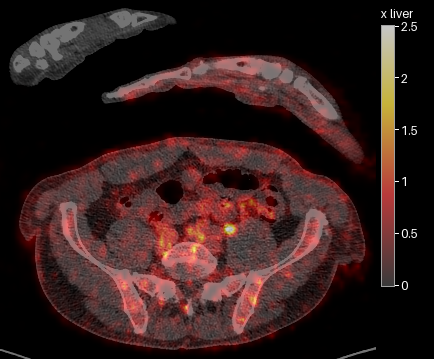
[18F]FDG PET/CT, transverse slice; PET fused with CT.
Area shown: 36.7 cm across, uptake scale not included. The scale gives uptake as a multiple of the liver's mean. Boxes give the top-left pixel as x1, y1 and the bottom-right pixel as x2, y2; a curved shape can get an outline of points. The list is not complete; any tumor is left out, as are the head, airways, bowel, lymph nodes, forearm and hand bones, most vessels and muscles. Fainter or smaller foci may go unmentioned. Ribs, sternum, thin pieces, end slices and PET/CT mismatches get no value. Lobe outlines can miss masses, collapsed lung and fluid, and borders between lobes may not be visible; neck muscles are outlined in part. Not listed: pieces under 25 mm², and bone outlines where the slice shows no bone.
Pelvic level.
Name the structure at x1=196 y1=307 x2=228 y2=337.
Left deep back muscles, mean uptake 0.2 times the liver's.
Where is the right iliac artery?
At x1=160 y1=227 x2=173 y2=235.
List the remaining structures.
Right ilium: outline 68,201 76,206 76,228 85,248 108,266 127,269 130,273 131,283 148,316 144,332 134,331 114,279 75,251 63,234 60,204; mean uptake 0.6 times the liver's
Right gluteus maximus: x1=83 y1=300 x2=124 y2=328; mean uptake 0.1 times the liver's
Sacrum: x1=131 y1=272 x2=175 y2=295 and x1=205 y1=273 x2=245 y2=295; mean uptake 0.5 times the liver's
Left gluteus maximus: x1=256 y1=307 x2=281 y2=322
Left gluteus medius: outline 322,241 325,241 324,258 305,282 284,299 260,306 260,295 269,279 301,261; mean uptake 0.2 times the liver's
Right iliac vein: x1=156 y1=236 x2=171 y2=252
Right deep back muscles: x1=151 y1=303 x2=185 y2=337; mean uptake 0.2 times the liver's
Left iliac vein: x1=188 y1=226 x2=221 y2=252; mean uptake 0.9 times the liver's
Left iliopsoas: x1=226 y1=219 x2=302 y2=268; mean uptake 0.2 times the liver's
Left ilium: outline 309,209 324,215 327,234 321,236 312,251 265,279 242,331 234,331 232,315 245,288 246,276 251,270 279,263 296,248; mean uptake 0.6 times the liver's
Right iliopsoas: x1=79 y1=218 x2=151 y2=266; mean uptake 0.3 times the liver's
Left iliac artery: x1=197 y1=223 x2=224 y2=238
Vertebra: x1=162 y1=243 x2=216 y2=272 and x1=203 y1=292 x2=216 y2=300 and x1=160 y1=296 x2=168 y2=299 and x1=186 y1=300 x2=191 y2=314; mean uptake 0.8 times the liver's
Right gluteus medius: outline 52,235 58,235 75,255 110,279 118,290 121,305 109,305 69,280 52,252; mean uptake 0.2 times the liver's
There is also increased uptake at x1=225 y1=226 x2=233 y2=231 (peak above 2.5 times the liver's mean, the top of the scale).